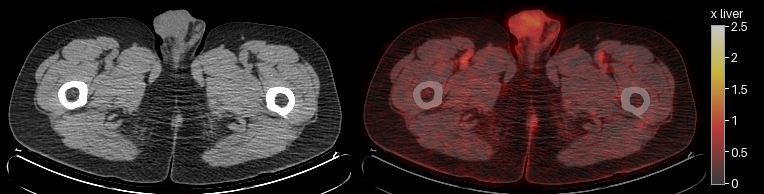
PET/CT with FDG, transverse slice; CT on the left, PET fused with CT on the right.
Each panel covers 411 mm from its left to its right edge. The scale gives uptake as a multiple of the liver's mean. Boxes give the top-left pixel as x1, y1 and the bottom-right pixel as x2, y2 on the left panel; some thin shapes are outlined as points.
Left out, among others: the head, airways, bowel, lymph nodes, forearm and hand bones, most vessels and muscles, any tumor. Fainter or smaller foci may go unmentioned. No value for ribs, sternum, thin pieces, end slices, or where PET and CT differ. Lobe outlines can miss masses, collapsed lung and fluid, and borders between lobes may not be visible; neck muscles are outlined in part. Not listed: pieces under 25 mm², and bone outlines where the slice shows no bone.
Upper thighs.
Left gluteus maximus, x1=207 y1=120 x2=295 y2=164, about 0.3 x liver. The right gluteus maximus is at x1=55 y1=115 x2=132 y2=158, about 0.3 x liver. Left femur x1=266 y1=86 x2=294 y2=115: about 0.2 x liver. Right femur x1=58 y1=81 x2=87 y2=109: about 0.3 x liver.